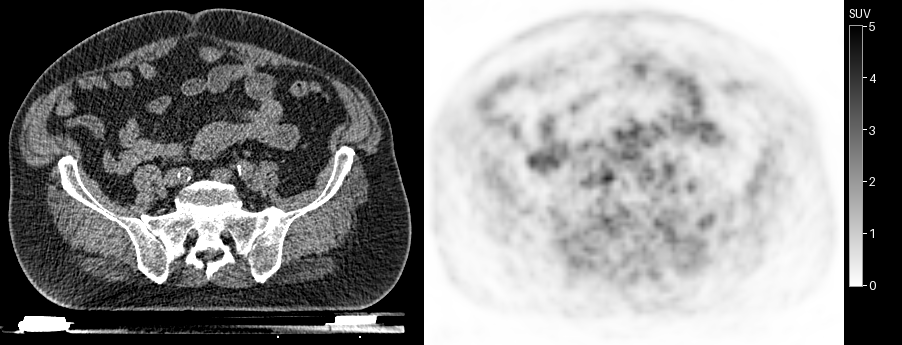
FDG PET/CT, axial view; left: CT; right: PET, darker meaning more uptake.
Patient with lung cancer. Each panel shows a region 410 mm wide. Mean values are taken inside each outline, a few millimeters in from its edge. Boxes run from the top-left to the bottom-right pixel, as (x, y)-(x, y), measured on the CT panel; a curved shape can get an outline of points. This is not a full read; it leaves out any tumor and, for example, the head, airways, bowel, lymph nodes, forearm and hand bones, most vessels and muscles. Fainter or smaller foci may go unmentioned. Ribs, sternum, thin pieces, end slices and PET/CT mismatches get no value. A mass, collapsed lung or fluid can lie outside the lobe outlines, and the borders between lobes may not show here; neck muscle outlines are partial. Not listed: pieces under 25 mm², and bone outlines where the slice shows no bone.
Pelvis.
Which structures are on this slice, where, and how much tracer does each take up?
Left iliac artery at (236, 161)-(252, 180). Right iliac artery: (176, 167)-(191, 178). The left iliac vein is at (212, 167)-(232, 183). Right iliac vein: (164, 168)-(179, 186). Left paraspinal muscles (216, 265)-(246, 288): mean SUV 1.3. Right paraspinal muscles, (175, 265)-(203, 286), mean SUV 1.2. The left gluteus maximus is at (289, 258)-(334, 278), mean SUV 0.5. Right gluteus maximus, (78, 258)-(135, 281), mean SUV 0.4. Left gluteus medius, (286, 165)-(365, 255), mean SUV 0.8. The right gluteus medius is at (47, 192)-(132, 261), mean SUV 0.7. Left iliacus muscle, outline (330, 155) (331, 175) (319, 197) (299, 206) (281, 206) (281, 199) (296, 195) (313, 183), mean SUV 0.7. The left psoas muscle is at (250, 162)-(277, 191), mean SUV 1.1. Right iliopsoas muscle outline (144, 165) (159, 170) (163, 186) (162, 191) (147, 201) (137, 214) (126, 214) (107, 206) (83, 180) (84, 175) (88, 176) (107, 198) (128, 205) (136, 200) (133, 176): mean SUV 1.1. Left iliac bone, outline (343, 145) (351, 148) (354, 154) (337, 191) (319, 206) (292, 219) (283, 236) (279, 268) (265, 280) (256, 281) (249, 259) (255, 251) (253, 245) (255, 248) (260, 244) (272, 223) (275, 208) (284, 213) (292, 212) (319, 198) (332, 175) (335, 153), mean SUV 1.6. Right iliac bone outline (67, 155) (75, 159) (78, 177) (96, 201) (119, 216) (138, 219) (143, 216) (146, 231) (169, 256) (168, 274) (162, 283) (152, 280) (138, 268) (135, 245) (125, 227) (64, 189) (58, 162): mean SUV 1.5. Sacrum (143, 201)-(275, 277): mean SUV 1.7. Vertebra: (189, 181)-(232, 189).